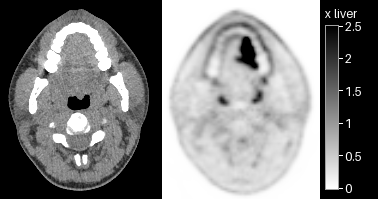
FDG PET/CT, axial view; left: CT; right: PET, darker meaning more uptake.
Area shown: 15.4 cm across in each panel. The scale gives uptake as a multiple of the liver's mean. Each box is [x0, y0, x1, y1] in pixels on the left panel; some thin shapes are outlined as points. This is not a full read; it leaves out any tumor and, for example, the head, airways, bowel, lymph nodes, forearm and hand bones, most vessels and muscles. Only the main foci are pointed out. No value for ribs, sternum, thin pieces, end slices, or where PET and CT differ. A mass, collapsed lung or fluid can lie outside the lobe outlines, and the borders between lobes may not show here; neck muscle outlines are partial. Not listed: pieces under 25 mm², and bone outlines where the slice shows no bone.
Level of the upper cervical spine.
The cervical vertebra is at [69, 113, 86, 128] and [92, 134, 103, 143] and [55, 135, 66, 145] and [75, 155, 86, 164].
There is a focus of increased uptake at the level of the upper neck, over 4 cm in front of the spine, near the midline (peak above the display maximum of 2.5 x liver), at [74, 36, 96, 69]. There is a focus of increased uptake at the level of the upper neck, left of the midline, in front of the spine (up to 2.3 x liver), at [90, 90, 100, 102]. Focal uptake at the level of the upper neck, right of the midline, in front of the spine, at [56, 96, 65, 104]: up to 2.2 x liver. There is a focus of increased uptake at the level of the upper neck, over 4 cm in front of the spine, near the midline (up to 1.9 x liver), at [60, 22, 93, 30]. There is a focus of increased uptake at the level of the upper neck, left of the midline, in front of the spine (up to 1.9 x liver), at [100, 77, 104, 83].